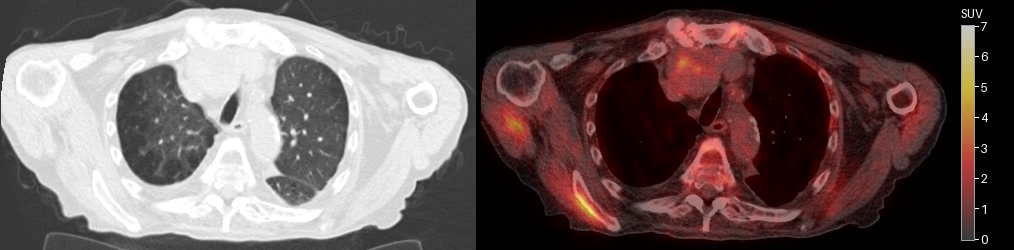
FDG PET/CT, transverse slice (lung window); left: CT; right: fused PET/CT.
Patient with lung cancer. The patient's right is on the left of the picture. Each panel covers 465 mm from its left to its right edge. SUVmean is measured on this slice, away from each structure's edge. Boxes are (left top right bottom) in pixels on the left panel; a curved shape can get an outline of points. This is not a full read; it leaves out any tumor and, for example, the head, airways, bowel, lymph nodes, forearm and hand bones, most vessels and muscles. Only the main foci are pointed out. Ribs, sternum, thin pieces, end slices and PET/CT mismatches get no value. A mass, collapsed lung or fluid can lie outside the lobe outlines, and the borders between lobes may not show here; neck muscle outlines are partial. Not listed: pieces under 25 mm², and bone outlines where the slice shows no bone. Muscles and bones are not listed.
Thoracic level.
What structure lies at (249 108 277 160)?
Aorta, SUVmean 1.5.
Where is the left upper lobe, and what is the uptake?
At (271 55 348 190); SUVmean 0.4.
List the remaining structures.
Left thyroid lobe: (245 69 258 80)
Right thyroid lobe: (223 68 242 91)
Right upper lobe: (117 65 217 185); SUVmean 0.4
Left lower lobe: (266 175 317 204)
There is a focus of increased uptake in the chest, right of the midline, next to the right scapula (peak SUV 4.9 in this picture), at (90 192 118 221). There is a focus of increased uptake at the level of the chest, 19 cm right of the midline (peak SUV 4.1 in this picture), at (25 114 44 136). There is a focus of increased uptake in the chest, right of the midline (peak SUV 3.8 in this picture), at (197 55 220 72).